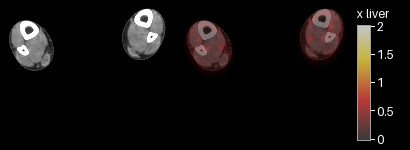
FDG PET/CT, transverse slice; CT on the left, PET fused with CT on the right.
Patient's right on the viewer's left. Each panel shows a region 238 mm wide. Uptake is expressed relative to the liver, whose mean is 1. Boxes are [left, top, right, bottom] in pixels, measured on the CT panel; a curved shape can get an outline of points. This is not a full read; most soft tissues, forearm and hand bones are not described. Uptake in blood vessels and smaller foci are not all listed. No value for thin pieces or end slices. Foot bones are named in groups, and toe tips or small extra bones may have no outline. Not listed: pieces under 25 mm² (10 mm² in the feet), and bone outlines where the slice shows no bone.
The slice passes through the lower legs.
On this slice:
- Left fibula: [147, 32, 156, 42]
- Right fibula: [18, 45, 28, 55]
- Left tibia: [135, 9, 152, 27]; mean uptake 0.1 times the liver's
- Right tibia: [20, 21, 38, 39]; mean uptake 0.1 times the liver's